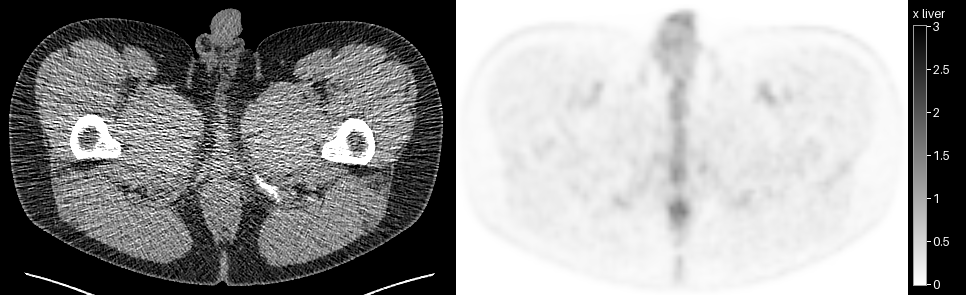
18F-FDG PET/CT, axial view; CT on the left, PET in inverted gray scale on the right.
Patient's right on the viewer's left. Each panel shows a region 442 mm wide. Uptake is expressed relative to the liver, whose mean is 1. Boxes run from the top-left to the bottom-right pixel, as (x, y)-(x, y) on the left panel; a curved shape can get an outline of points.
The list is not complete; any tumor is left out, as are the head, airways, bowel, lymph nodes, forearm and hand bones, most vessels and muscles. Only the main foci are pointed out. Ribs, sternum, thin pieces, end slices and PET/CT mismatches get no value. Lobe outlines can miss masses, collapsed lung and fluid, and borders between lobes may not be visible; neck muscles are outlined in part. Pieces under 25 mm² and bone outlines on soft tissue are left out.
The slice passes through the pelvis.
Outlined structures:
Left gluteus maximus: (263, 179)-(384, 263); about 0.2 x liver
Right gluteus maximus: (57, 175)-(187, 258); about 0.2 x liver
Left ischiopubic ramus and ischium: (258, 179)-(276, 195)
Left femur: (322, 118)-(374, 164); about 0.2 x liver
Right femur: (70, 114)-(120, 158); about 0.2 x liver